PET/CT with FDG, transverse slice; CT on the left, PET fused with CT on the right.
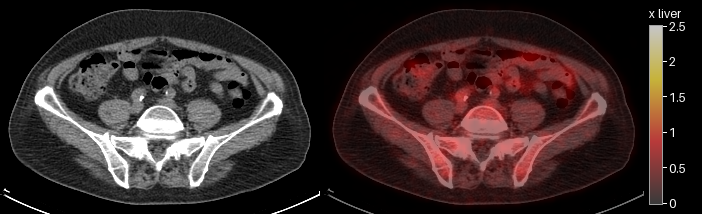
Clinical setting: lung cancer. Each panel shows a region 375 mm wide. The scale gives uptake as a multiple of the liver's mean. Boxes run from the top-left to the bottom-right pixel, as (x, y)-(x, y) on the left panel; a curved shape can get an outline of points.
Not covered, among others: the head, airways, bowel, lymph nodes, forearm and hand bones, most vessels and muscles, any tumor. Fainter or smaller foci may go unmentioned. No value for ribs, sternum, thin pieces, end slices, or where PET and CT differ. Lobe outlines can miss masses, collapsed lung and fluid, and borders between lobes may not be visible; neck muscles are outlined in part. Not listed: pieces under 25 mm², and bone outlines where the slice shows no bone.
Pelvic level.
Structures:
Left iliac artery: (165, 88)-(175, 97)
Right iliac artery: (132, 88)-(145, 100)
Left iliac vein: (158, 97)-(176, 108)
Right iliac vein: (131, 101)-(142, 112)
Left paraspinal muscles: (162, 163)-(185, 186); about 0.3 x liver
Right paraspinal muscles: (130, 163)-(153, 187); about 0.3 x liver
Left gluteus maximus: (208, 163)-(231, 179)
Right gluteus maximus: (75, 157)-(108, 179)
Left gluteus medius: outline (271, 117) (275, 119) (275, 127) (268, 138) (224, 161) (213, 161) (218, 151) (227, 143); about 0.3 x liver
Right gluteus medius: outline (43, 111) (95, 144) (103, 154) (104, 161) (93, 160) (61, 139) (42, 119); about 0.4 x liver
Left psoas muscle: (186, 101)-(218, 129); about 0.4 x liver
Left iliacus muscle: outline (257, 106) (259, 107) (256, 114) (236, 128) (217, 135) (210, 133) (247, 118)
Right psoas muscle: (100, 100)-(129, 126); about 0.4 x liver
Right iliacus muscle: (74, 116)-(107, 132)
Left iliac bone: outline (270, 93) (280, 101) (280, 112) (249, 126) (221, 144) (212, 154) (201, 181) (192, 187) (190, 170) (206, 140) (210, 136) (228, 135) (246, 125) (260, 112); about 0.6 x liver
Right iliac bone: outline (45, 87) (51, 88) (60, 106) (76, 122) (96, 134) (108, 135) (111, 145) (127, 165) (127, 187) (115, 180) (104, 153) (89, 135) (36, 103) (37, 93); about 0.6 x liver
Sacrum: outline (145, 135) (173, 137) (153, 137) (147, 140) (146, 149) (156, 163) (164, 158) (175, 142) (192, 138) (203, 138) (204, 142) (189, 155) (171, 155) (159, 170) (144, 156) (131, 156) (111, 142) (112, 136) (130, 138); about 0.7 x liver
Vertebra: (137, 106)-(182, 133); about 0.7 x liver